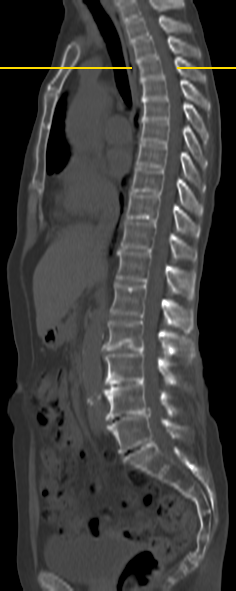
The yellow line on this side view shows where the following axial slice lies.
Level: T4.
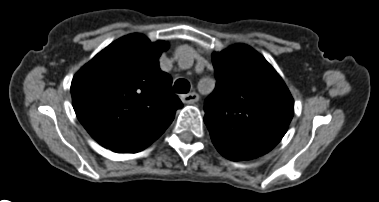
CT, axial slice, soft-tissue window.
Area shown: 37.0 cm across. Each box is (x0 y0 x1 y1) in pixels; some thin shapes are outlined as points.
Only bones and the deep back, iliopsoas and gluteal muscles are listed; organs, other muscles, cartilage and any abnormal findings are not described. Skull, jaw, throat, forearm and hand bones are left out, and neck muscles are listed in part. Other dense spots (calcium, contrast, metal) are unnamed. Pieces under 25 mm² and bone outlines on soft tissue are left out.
[{"structure": "T4 vertebra", "location": "(174 107 202 137) and outline 174,134 181,144 191,145 197,142 202,144 202,149 193,152 186,159 185,164 180,154 169,144 169,139"}, {"structure": "left 2nd rib", "location": "(262 49 284 78)"}, {"structure": "left 3rd rib", "location": "(294 102 301 115)"}, {"structure": "left 4th rib", "location": "(280 129 293 149)"}, {"structure": "right 2nd rib", "location": "(89 39 111 58)"}, {"structure": "right 3rd rib", "location": "(63 74 71 90)"}, {"structure": "right 4th rib", "location": "(65 102 74 124)"}, {"structure": "right 5th rib", "location": "(91 142 144 159)"}, {"structure": "sternum", "location": "(156 25 214 47)"}, {"structure": "left scapula", "location": "outline 317,115 331,117 327,123 316,128 311,141 295,160 294,167 300,174 291,178 282,173 262,185 275,170 306,146 312,135 313,119"}, {"structure": "right scapula", "location": "outline 41,106 52,108 62,137 96,172 98,175 96,177 79,170 78,155 62,140 54,120 39,110"}, {"structure": "left deep back muscles", "location": "(189 154 216 172)"}, {"structure": "right deep back muscles", "location": "(148 150 181 170)"}]